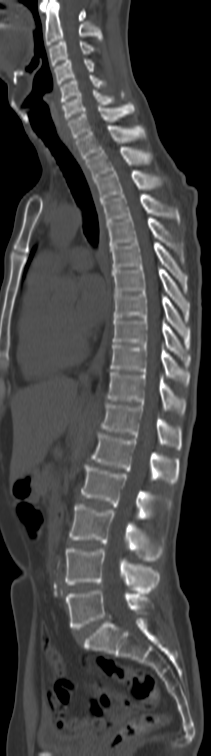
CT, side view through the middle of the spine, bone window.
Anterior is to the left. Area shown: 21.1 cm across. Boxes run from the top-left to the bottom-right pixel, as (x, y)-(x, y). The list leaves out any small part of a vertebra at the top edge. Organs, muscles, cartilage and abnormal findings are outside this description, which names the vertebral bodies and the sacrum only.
Vertebral bodies, top to bottom:
C2: (45, 0)-(62, 44) (cut by the top edge)
C3: (50, 43)-(66, 61)
C4: (56, 63)-(71, 80)
C5: (61, 82)-(77, 97)
C6: (63, 99)-(82, 115)
C7: (69, 117)-(89, 134)
T1: (77, 135)-(99, 155)
T2: (87, 154)-(110, 174)
T3: (98, 176)-(120, 196)
T4: (104, 198)-(128, 218)
T5: (108, 221)-(134, 244)
T6: (112, 245)-(140, 268)
T7: (114, 270)-(145, 290)
T8: (115, 296)-(147, 317)
T9: (114, 321)-(147, 341)
T10: (111, 345)-(147, 368)
T11: (108, 372)-(145, 400)
T12: (104, 405)-(140, 431)
L1: (94, 435)-(134, 467)
L2: (82, 468)-(125, 502)
L3: (71, 504)-(113, 539)
L4: (66, 549)-(105, 583)
L5: (66, 591)-(104, 626)
Sacrum and coccyx: (84, 618)-(194, 746)